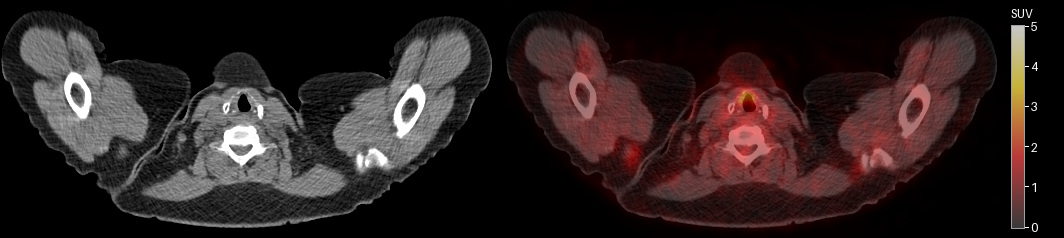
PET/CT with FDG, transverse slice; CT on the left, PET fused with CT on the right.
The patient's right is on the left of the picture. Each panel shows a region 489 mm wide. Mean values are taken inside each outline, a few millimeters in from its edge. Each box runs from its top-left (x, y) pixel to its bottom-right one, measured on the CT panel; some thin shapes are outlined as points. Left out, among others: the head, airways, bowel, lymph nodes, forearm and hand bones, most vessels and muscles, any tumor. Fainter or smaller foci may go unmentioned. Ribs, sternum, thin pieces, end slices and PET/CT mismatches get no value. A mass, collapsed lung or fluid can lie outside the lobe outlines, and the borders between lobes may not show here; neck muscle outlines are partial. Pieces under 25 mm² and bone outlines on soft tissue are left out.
The slice passes through the lower neck.
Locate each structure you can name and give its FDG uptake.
[{"structure": "left deep back muscles (part)", "location": "(249, 158) to (274, 181)", "uptake": "SUVmean 0.8"}, {"structure": "right deep back muscles (part)", "location": "(206, 156) to (234, 180)", "uptake": "SUVmean 1.1"}, {"structure": "left clavicle", "location": "(358, 156) to (362, 165)"}, {"structure": "left humerus", "location": "(394, 83) to (425, 136)", "uptake": "SUVmean 0.8"}, {"structure": "right humerus", "location": "(64, 71) to (90, 117)", "uptake": "SUVmean 0.7"}, {"structure": "left scapula", "location": "(370, 150) to (385, 164) and (364, 158) to (369, 164)"}, {"structure": "cervical vertebrae (parts of two levels)", "location": "(232, 127) to (250, 131) and outline (251, 127) (256, 130) (258, 142) (276, 146) (266, 147) (242, 164) (227, 152) (211, 146) (212, 142) (222, 144) (228, 130) (234, 132)"}]